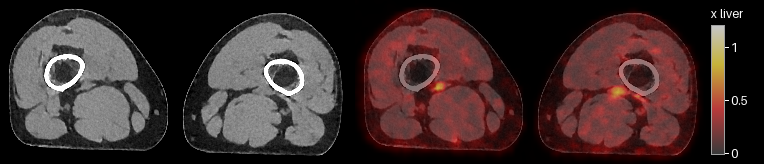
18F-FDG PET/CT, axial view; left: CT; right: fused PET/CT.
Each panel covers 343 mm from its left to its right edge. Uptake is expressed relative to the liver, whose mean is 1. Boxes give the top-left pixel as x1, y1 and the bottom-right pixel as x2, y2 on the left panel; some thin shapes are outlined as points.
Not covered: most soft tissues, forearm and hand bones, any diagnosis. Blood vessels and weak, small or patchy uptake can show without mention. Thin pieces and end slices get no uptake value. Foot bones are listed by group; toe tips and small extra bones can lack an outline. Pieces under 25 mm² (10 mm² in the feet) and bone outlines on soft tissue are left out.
Thigh level.
[{"structure": "left femur", "location": "x1=264 y1=58 x2=304 y2=95", "uptake": "mean uptake 0.1 times the liver's"}, {"structure": "right femur", "location": "x1=44 y1=53 x2=85 y2=91", "uptake": "mean uptake 0.1 times the liver's"}]